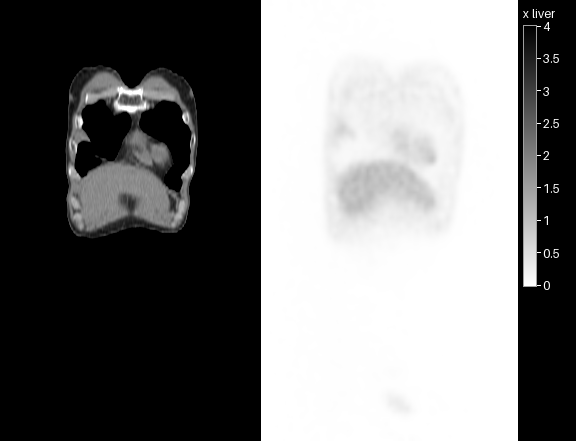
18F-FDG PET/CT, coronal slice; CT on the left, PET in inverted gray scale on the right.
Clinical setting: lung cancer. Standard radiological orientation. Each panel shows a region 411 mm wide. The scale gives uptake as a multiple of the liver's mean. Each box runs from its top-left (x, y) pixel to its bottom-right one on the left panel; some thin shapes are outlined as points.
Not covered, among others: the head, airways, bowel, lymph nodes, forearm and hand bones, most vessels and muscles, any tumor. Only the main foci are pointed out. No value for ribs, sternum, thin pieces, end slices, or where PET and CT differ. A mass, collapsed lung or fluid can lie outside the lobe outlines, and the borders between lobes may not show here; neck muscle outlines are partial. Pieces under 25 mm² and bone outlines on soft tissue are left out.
The plane lies in the front part of the trunk.
[{"structure": "liver", "location": "(80, 163) to (169, 224)", "uptake": "mean uptake on this slice 0.9 times the whole liver's mean"}, {"structure": "right lower lobe", "location": "(75, 144) to (101, 174)"}, {"structure": "right middle lobe", "location": "(83, 116) to (129, 159)", "uptake": "mean uptake 0.2 times the liver's"}, {"structure": "left upper lobe", "location": "(140, 100) to (190, 190)", "uptake": "mean uptake 0.2 times the liver's"}, {"structure": "right upper lobe", "location": "(83, 100) to (104, 115) and (124, 113) to (127, 115)"}, {"structure": "myocardium", "location": "(159, 147) to (170, 159)"}, {"structure": "right ventricle", "location": "(132, 134) to (160, 165)"}, {"structure": "sternum", "location": "(116, 88) to (144, 112)"}, {"structure": "right rib", "location": "(75, 116) to (79, 124)"}, {"structure": "left ribs", "location": "(184, 113) to (188, 121) and (191, 134) to (194, 143)"}]